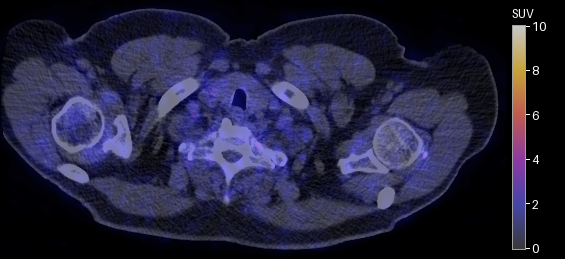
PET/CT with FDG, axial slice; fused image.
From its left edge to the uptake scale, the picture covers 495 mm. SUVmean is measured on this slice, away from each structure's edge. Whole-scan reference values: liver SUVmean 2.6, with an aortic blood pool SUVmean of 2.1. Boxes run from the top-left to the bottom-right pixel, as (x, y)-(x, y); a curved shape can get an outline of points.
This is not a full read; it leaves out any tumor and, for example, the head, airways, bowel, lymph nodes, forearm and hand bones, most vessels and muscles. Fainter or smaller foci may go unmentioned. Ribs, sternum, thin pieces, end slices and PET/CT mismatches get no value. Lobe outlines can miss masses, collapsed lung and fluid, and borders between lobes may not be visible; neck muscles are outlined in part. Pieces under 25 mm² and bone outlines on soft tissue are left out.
The slice passes through the thoracic inlet.
Outlined structures:
Left thyroid lobe: (242, 77)-(267, 113); SUVmean 1.4, below the liver
Right thyroid lobe: (213, 78)-(241, 104); SUVmean 1.5, below the liver
Left deep back muscles: (235, 169)-(271, 202); SUVmean 1.1
Right deep back muscles: (189, 161)-(222, 194); SUVmean 1.0
Left clavicle: (273, 83)-(309, 110); SUVmean 1.1
Right clavicle: outline (187, 79) (196, 82) (195, 88) (154, 123) (161, 98) (173, 86); SUVmean 0.9
Left humerus: (372, 118)-(426, 168); SUVmean 0.9
Right humerus: (52, 96)-(104, 153); SUVmean 1.3
Left scapula: (339, 149)-(388, 173) and (378, 187)-(395, 207); SUVmean 1.2
Right scapula: (101, 115)-(133, 158) and (58, 163)-(87, 182); SUVmean 1.3
Vertebrae (parts of two levels): (218, 118)-(250, 137) and outline (215, 140) (228, 146) (248, 143) (251, 153) (270, 158) (273, 168) (244, 165) (231, 175) (228, 182) (226, 172) (216, 159) (189, 159) (192, 148) (213, 148); SUVmean 1.4
Right rib: (180, 143)-(191, 150)
Left rib: (257, 145)-(287, 165)